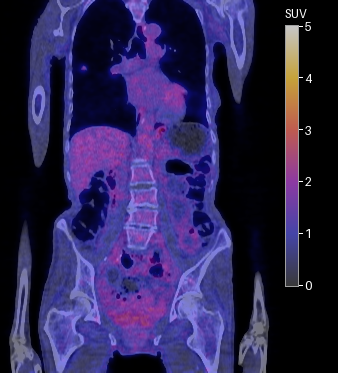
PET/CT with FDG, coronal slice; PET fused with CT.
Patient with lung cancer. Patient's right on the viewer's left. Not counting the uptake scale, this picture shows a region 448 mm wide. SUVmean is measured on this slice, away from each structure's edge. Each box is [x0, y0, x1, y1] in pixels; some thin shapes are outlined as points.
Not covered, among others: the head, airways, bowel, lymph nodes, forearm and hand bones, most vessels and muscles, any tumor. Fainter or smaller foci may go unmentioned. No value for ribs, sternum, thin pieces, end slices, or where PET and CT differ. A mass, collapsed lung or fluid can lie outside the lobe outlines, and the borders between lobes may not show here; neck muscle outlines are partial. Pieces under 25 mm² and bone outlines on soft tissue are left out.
The plane lies in the middle of the trunk.
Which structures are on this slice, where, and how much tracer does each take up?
The right adrenal gland is at [125, 142, 129, 155]. Urinary bladder, [109, 309, 147, 327], peak SUV 2.4 in this picture. Liver, [69, 126, 127, 192], SUVmean about 1.8. Left lower lobe at [155, 124, 159, 126]. The right lower lobe is at [70, 81, 135, 136], SUVmean about 0.4, well below the liver. The right middle lobe is at [73, 64, 119, 113], SUVmean about 0.3, well below the liver. Left upper lobe, [146, 0, 206, 123], SUVmean about 0.4, well below the liver. The right upper lobe is at [73, 0, 133, 68], SUVmean about 0.3, well below the liver. Stomach [155, 122, 211, 160]: SUVmean about 0.7, well below the liver. The myocardium is at [157, 84, 185, 121], SUVmean about 1.4, below the liver. The left atrium is at [128, 69, 166, 106], SUVmean about 1.5, below the liver. Left ventricle at [162, 88, 174, 111]. Aorta [137, 114, 153, 158] and [146, 26, 159, 36]: SUVmean about 1.7, similar to the liver. The left iliac artery is at [172, 264, 176, 271]. Right iliac artery: [104, 257, 107, 260]. Left iliac vein at [149, 236, 159, 248]. Right iliac vein: outline 119,238 122,238 122,245 113,257 108,269 105,269 105,264 109,258 109,255 111,254 111,251. Inferior vena cava at [122, 152, 126, 160]. The pulmonary artery is at [116, 60, 140, 72] and [147, 45, 159, 57], SUVmean about 1.5, below the liver. Left gluteus medius, [214, 251, 228, 303], SUVmean about 0.7. The right gluteus medius is at [44, 238, 69, 308], SUVmean about 0.6. The left gluteus minimus is at [202, 262, 215, 305], SUVmean about 0.8. Right gluteus minimus, outline 70,259 75,262 74,284 66,299 59,305 53,306 64,290, SUVmean about 0.7. Left iliopsoas, outline 160,197 173,235 178,242 182,259 193,257 208,244 212,244 204,253 204,256 185,271 179,271 175,267 161,241, SUVmean about 0.8. Right iliopsoas outline 116,187 124,187 127,191 127,201 124,206 126,215 115,243 103,257 98,267 94,267 81,256 76,246 75,238 90,251 94,251 97,248 100,234 106,224 109,208 113,203: SUVmean about 1.0. The left ilium and acetabulum are at outline 221,229 226,232 230,240 229,248 227,246 223,250 219,250 206,264 198,285 201,297 199,299 188,297 178,306 175,306 176,318 170,321 172,300 179,286 180,277 186,270 189,270 200,261 215,245, SUVmean about 1.1. Left inferior pubic (ischiopubic) ramus at [153, 336, 159, 344]. Right ilium and acetabulum, outline 59,219 63,219 65,228 72,238 75,248 93,270 93,290 99,323 86,318 90,307 82,297 76,297 75,299 71,297 71,291 75,286 76,280 76,257 64,232 56,226, SUVmean about 1.0. The right inferior pubic (ischiopubic) ramus is at [109, 334, 115, 344]. The left femur is at [177, 296, 223, 372], SUVmean about 1.0. Right femur [44, 296, 89, 372]: SUVmean about 0.9. Left humerus [224, 0, 246, 68]: SUVmean about 0.9. The right humerus is at [32, 84, 44, 123], SUVmean about 0.9. Left scapula [205, 0, 224, 16]: SUVmean about 0.9. Right scapula at outline 56,0 59,0 59,1 60,2 60,5 61,6 63,6 64,7 67,7 68,6 72,6 73,5 73,4 74,4 75,3 75,2 78,2 79,1 79,0 85,0 85,1 81,1 80,2 80,3 76,3 74,6 69,6 68,7 66,12 65,12 64,13 64,14 61,19 61,31 62,32 62,35 54,35 54,34 53,33 55,28 58,28 59,27 59,24 61,21 61,9 60,8 60,7 58,5 57,5 57,2 56,1. Vertebrae (parts of 7 levels) [128, 0, 146, 8] and [130, 7, 145, 21] and [134, 157, 143, 160] and [130, 165, 154, 185] and [128, 187, 157, 207] and [125, 208, 157, 228] and [123, 227, 153, 248]: SUVmean about 1.5. Right ribs at [83, 0, 94, 10] and [72, 28, 75, 40] and [69, 54, 71, 65] and [69, 73, 72, 81] and [69, 90, 72, 98] and [69, 105, 72, 111] and [66, 120, 69, 130] and [65, 141, 67, 151] and [67, 172, 69, 181]. Left ribs at [195, 11, 202, 23] and [205, 47, 207, 55] and [205, 66, 207, 76] and [205, 86, 206, 93] and [207, 97, 209, 108] and [205, 112, 209, 123] and [212, 133, 214, 143] and [212, 152, 214, 164] and [208, 182, 211, 190].